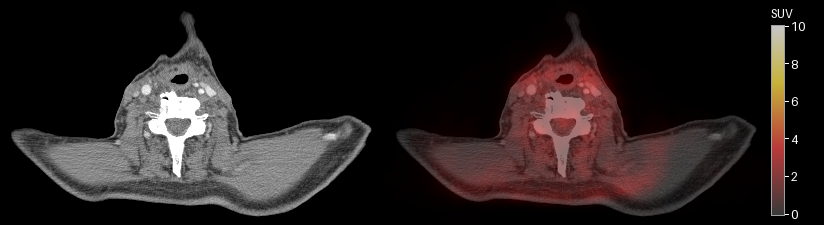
18F-FDG PET/CT, transverse slice; left: CT; right: fused PET/CT.
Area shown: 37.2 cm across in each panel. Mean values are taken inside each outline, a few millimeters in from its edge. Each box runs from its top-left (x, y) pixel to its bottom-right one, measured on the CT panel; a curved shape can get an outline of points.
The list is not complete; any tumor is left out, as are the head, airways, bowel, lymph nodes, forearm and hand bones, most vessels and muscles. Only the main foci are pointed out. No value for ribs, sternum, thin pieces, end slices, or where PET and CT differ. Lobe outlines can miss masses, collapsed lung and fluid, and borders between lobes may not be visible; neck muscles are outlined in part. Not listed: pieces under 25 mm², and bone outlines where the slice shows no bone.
The slice passes through the middle of the neck.
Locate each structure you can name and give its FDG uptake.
[{"structure": "left paraspinal muscles (part)", "location": "(184, 145) to (208, 177)", "uptake": "mean SUV 1.6"}, {"structure": "right paraspinal muscles (part)", "location": "(140, 141) to (166, 173)", "uptake": "mean SUV 1.4"}, {"structure": "cervical vertebrae (parts of three levels)", "location": "(161, 91) to (195, 107) and outline (161, 99) (168, 101) (176, 111) (186, 110) (193, 101) (199, 102) (194, 115) (208, 114) (202, 121) (203, 132) (184, 137) (192, 124) (189, 118) (169, 117) (161, 121) (155, 115) (147, 115) (147, 111) (163, 112) and (149, 119) to (159, 130) and (155, 124) to (166, 133) and (169, 134) to (183, 175)"}]